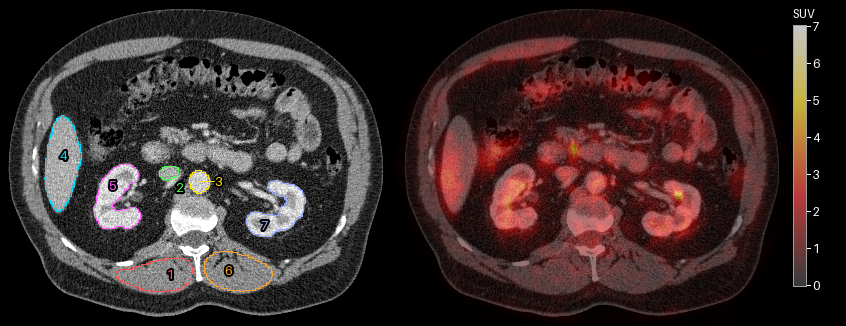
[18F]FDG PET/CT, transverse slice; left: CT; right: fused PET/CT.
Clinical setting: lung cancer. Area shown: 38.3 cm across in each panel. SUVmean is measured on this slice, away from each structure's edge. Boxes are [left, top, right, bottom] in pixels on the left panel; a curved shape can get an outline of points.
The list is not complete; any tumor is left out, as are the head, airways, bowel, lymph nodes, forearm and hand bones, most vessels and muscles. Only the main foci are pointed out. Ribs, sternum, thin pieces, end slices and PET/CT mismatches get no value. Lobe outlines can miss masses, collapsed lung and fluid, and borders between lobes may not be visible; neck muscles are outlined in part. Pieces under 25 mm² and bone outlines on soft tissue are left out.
The slice passes through the abdomen.
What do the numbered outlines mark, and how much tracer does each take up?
1: right deep back muscles, SUVmean 0.7
2: inferior vena cava
3: aorta, SUVmean 2.6
4: liver, SUVmean 1.6
5: right kidney, SUVmean 2.2
6: left deep back muscles, SUVmean 0.6
7: left kidney, SUVmean 2.2
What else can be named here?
Pancreas: [161, 127, 191, 143]; SUVmean 1.0
Right psoas: [164, 224, 171, 237]
Vertebra: [170, 214, 217, 234] and outline 202,244 208,246 208,250 198,257 198,271 201,277 198,280 196,279 195,260 189,254 184,253 182,247 197,249
Right ribs: [62, 238, 75, 250] and [116, 261, 131, 265]
Left rib: [336, 215, 345, 233]
On PET there is increased uptake at [279, 193, 285, 197], in or next to the left kidney (peak SUV 4.6 in this picture).